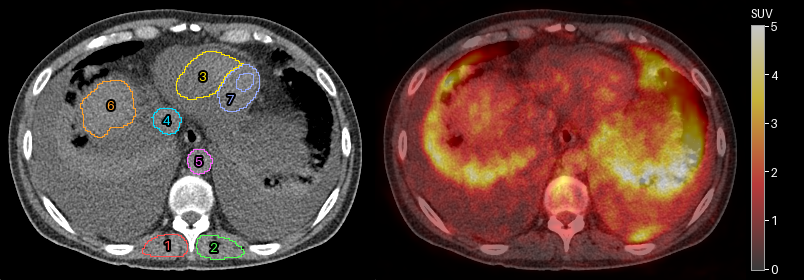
FDG PET/CT, axial slice; CT on the left, PET fused with CT on the right.
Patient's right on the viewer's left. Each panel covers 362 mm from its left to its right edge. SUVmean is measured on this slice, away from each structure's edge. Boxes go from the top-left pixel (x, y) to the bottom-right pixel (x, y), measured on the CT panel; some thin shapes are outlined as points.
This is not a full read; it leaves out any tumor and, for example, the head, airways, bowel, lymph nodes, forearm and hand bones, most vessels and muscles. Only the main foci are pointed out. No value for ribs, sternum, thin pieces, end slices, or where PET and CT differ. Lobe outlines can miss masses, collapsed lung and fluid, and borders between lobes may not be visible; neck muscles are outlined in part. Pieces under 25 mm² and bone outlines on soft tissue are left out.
Abdomen.
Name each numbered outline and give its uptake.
1: right paraspinal muscles, mean SUV 0.5
2: left paraspinal muscles, mean SUV 0.6
3: right ventricle, mean SUV 1.4
4: IVC, mean SUV 1.4
5: aorta, mean SUV 2.3
6: liver, mean SUV 2.3
7: heart muscle, mean SUV 2.3
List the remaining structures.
Left ventricle: (237, 74) to (252, 90)
Vertebrae (parts of two levels): (171, 177) to (210, 198) and (194, 216) to (208, 225) and (174, 217) to (187, 225) and outline (174, 226) (184, 226) (186, 229) (207, 226) (207, 230) (197, 234) (191, 250) (188, 239) (180, 231) (175, 230)
Right ribs: (88, 37) to (102, 48) and (33, 69) to (50, 94) and (23, 131) to (30, 159) and (43, 198) to (73, 233) and (107, 245) to (132, 253)
Left ribs: (317, 69) to (335, 96) and (342, 129) to (349, 156) and (311, 189) to (336, 227) and (250, 245) to (278, 253)
There is increased uptake at (238, 134) to (325, 192), (92, 168) to (102, 180), (58, 152) to (65, 163), (53, 141) to (57, 150) and (111, 173) to (117, 178) (highest among them: peak above the display maximum of SUV 5).